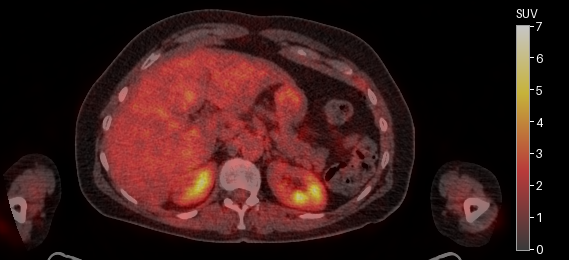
18F-FDG PET/CT, axial view; fused image.
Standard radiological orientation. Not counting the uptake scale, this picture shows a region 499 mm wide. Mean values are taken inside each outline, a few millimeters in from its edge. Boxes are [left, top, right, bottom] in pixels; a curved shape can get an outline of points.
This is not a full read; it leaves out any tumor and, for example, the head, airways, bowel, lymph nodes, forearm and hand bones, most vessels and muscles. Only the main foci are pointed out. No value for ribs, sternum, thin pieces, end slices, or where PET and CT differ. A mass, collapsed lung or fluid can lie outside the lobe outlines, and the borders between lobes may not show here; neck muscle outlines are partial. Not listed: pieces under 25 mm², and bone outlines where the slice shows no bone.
Abdominal level.
[{"structure": "left adrenal gland", "location": "[272, 150, 283, 157]"}, {"structure": "right adrenal gland", "location": "[214, 142, 220, 151]"}, {"structure": "left kidney", "location": "[266, 161, 327, 209]", "uptake": "SUVmean about 3.3"}, {"structure": "right kidney", "location": "[172, 162, 216, 204]", "uptake": "SUVmean about 3.6"}, {"structure": "liver", "location": "[107, 45, 293, 206]", "uptake": "SUVmean about 2.2"}, {"structure": "pancreas", "location": "outline 255,105 263,105 264,109 290,124 300,141 327,149 323,168 315,169 313,163 304,164 284,154 277,146 280,124 274,117 257,114", "uptake": "SUVmean about 1.4"}, {"structure": "stomach", "location": "[275, 82, 307, 124]", "uptake": "SUVmean about 2.2"}, {"structure": "aorta", "location": "[241, 138, 262, 160]", "uptake": "SUVmean about 1.9"}, {"structure": "inferior vena cava", "location": "[217, 127, 236, 140]"}, {"structure": "portal and splenic vein", "location": "[195, 112, 214, 124]"}, {"structure": "left deep back muscles", "location": "[248, 209, 299, 232]", "uptake": "SUVmean about 1.2"}, {"structure": "right deep back muscles", "location": "[191, 207, 236, 231]", "uptake": "SUVmean about 1.3"}, {"structure": "left humerus", "location": "[464, 198, 488, 222]", "uptake": "SUVmean about 0.8"}, {"structure": "right humerus", "location": "[9, 196, 26, 223]", "uptake": "SUVmean about 0.6"}, {"structure": "vertebrae (parts of two levels)", "location": "[220, 158, 259, 209] and [224, 198, 231, 203] and [226, 202, 247, 228]"}, {"structure": "right ribs", "location": "[143, 53, 157, 68] and [120, 87, 126, 100] and [103, 115, 111, 129] and [100, 152, 106, 169] and [121, 189, 136, 201] and [177, 210, 196, 218]"}, {"structure": "left ribs", "location": "[368, 89, 376, 103] and [380, 118, 387, 129] and [381, 150, 388, 166] and [358, 185, 370, 198] and [301, 213, 323, 217]"}]
Increased uptake in or close to the left kidney lies at [294, 184, 319, 202]; peak SUV 6.1 in this picture. On PET there is increased uptake at [189, 172, 208, 195], in or next to the right kidney (peak SUV 6.0 in this picture).